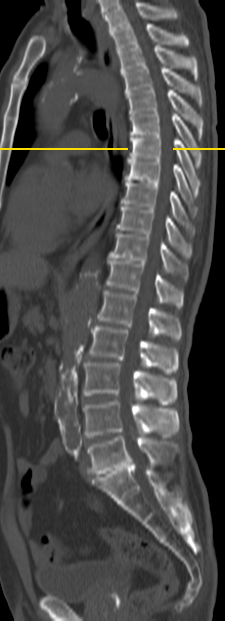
Sagittal CT along the spine; the yellow line, broken over the vertebra, marks the level of the next picture.
The line runs through the body of T7.
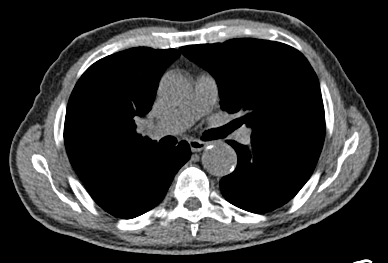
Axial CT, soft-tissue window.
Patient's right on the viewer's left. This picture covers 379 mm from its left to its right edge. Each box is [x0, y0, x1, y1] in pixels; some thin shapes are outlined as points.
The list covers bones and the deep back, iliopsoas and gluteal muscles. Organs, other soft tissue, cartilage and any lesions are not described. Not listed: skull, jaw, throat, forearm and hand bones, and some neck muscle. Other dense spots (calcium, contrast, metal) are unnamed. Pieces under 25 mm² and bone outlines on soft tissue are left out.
On this slice:
- Part of T6: [192, 224, 197, 234]
- T7: [161, 167, 231, 225]
- Left rib 4: [279, 35, 300, 49]
- Left rib 5: [321, 84, 332, 134]
- Left rib 6: outline 315,175 317,180 308,197 289,213 293,205 293,198
- Left rib 7: outline 214,193 241,210 262,216 264,220 239,222 213,199
- Right rib 4: [78, 46, 111, 76]
- Right rib 5: [55, 106, 65, 145]
- Right rib 6: outline 70,180 74,180 85,190 86,194 91,198 92,206 97,214 92,213 76,196
- Right rib 7: outline 170,196 170,200 161,206 146,225 134,229 119,226 119,221 136,218 156,210
- Sternum: [167, 29, 210, 46]
- Left scapula: outline 355,133 358,141 354,151 343,160 333,180 318,190 336,171 345,143
- Right scapula: outline 35,154 45,159 54,187 75,202 79,210 63,201 53,189 48,177 34,167 32,157
- Left paraspinal muscles: [199, 220, 240, 239]
- Right paraspinal muscles: [149, 220, 189, 240]